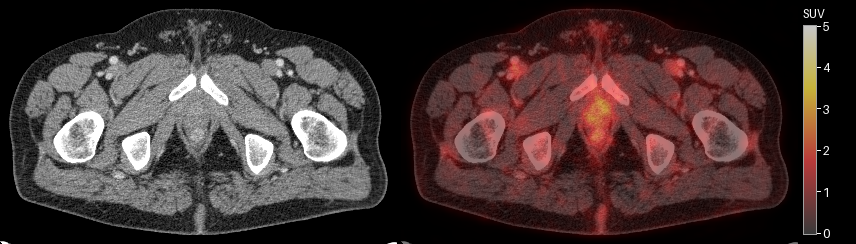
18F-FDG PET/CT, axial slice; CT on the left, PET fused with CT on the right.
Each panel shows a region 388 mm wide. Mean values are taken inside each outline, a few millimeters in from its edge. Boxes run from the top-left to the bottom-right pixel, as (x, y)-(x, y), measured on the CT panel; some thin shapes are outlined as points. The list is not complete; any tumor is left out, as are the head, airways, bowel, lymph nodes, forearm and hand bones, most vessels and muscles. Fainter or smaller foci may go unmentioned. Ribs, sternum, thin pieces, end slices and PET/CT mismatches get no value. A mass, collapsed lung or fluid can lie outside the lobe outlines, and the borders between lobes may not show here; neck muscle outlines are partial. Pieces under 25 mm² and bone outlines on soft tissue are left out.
The slice passes through the pelvis.
Outlined structures:
- Left gluteus maximus: (215, 166)-(366, 213); SUVmean 0.5
- Right gluteus maximus: (39, 164)-(186, 213); SUVmean 0.5
- Left iliopsoas: (287, 84)-(309, 108); SUVmean 0.8
- Right iliopsoas: (79, 83)-(104, 108); SUVmean 0.7
- Left ischium: (245, 134)-(272, 174); SUVmean 1.0
- Left pubic bone: (201, 74)-(227, 106); SUVmean 1.6
- Right ischium: (122, 132)-(149, 170); SUVmean 1.2
- Right pubic bone: (168, 74)-(195, 100)
- Left femur: (291, 109)-(346, 161); SUVmean 0.6
- Right femur: (53, 111)-(103, 162); SUVmean 0.6